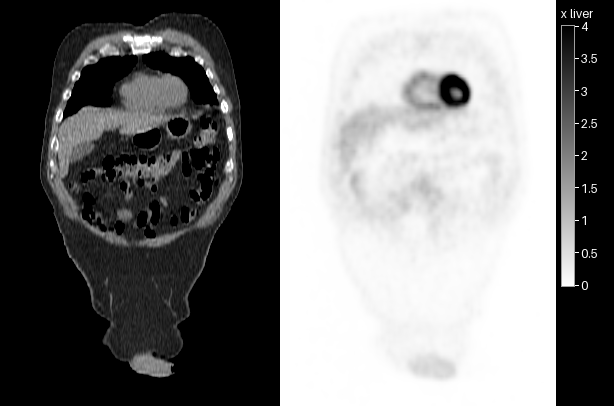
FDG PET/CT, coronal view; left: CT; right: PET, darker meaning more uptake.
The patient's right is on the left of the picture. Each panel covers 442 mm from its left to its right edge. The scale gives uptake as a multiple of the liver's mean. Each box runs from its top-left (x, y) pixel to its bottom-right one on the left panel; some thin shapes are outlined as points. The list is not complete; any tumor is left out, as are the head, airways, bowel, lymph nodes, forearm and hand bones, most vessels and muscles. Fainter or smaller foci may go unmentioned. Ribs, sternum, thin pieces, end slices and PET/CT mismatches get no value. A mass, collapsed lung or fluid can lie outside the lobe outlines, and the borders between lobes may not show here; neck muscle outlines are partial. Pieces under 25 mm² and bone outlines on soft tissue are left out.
The plane lies in the front part of the trunk.
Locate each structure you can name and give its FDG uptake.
Outlined structures:
Gallbladder: (70, 144) to (93, 161); mean uptake 0.5 times the liver's
Liver: outline (84, 106) (93, 106) (94, 109) (116, 109) (117, 112) (148, 112) (149, 116) (170, 116) (170, 118) (164, 124) (158, 124) (157, 127) (149, 127) (148, 130) (143, 130) (142, 133) (120, 133) (118, 127) (105, 127) (100, 136) (96, 137) (96, 140) (90, 140) (89, 143) (77, 143) (76, 146) (72, 147) (69, 153) (69, 165) (67, 166) (66, 174) (61, 177) (58, 158) (60, 149) (59, 128) (71, 116) (76, 116) (77, 112) (83, 109); mean uptake on this slice 0.9 times the whole liver's mean
Right middle lobe: (64, 69) to (129, 115); mean uptake 0.2 times the liver's
Left upper lobe: (143, 53) to (216, 102); mean uptake 0.2 times the liver's
Right upper lobe: (81, 56) to (136, 74); mean uptake 0.1 times the liver's
Stomach: (132, 128) to (161, 149) and (165, 116) to (191, 140); mean uptake 0.3 times the liver's
Myocardium: (156, 75) to (187, 108); peak above 4 times the liver's mean, the top of the scale
Left ventricle: (163, 81) to (183, 105); mean uptake 3.1 times the liver's
Right ventricle: (121, 72) to (166, 111); mean uptake 1.4 times the liver's
Sternum: (130, 37) to (152, 52)
Right ribs: (72, 72) to (79, 80) and (64, 91) to (70, 99) and (56, 109) to (62, 121) and (51, 137) to (57, 146)
Left ribs: (195, 56) to (202, 65) and (206, 69) to (212, 77) and (214, 84) to (218, 93) and (221, 103) to (227, 111) and (227, 128) to (232, 140)